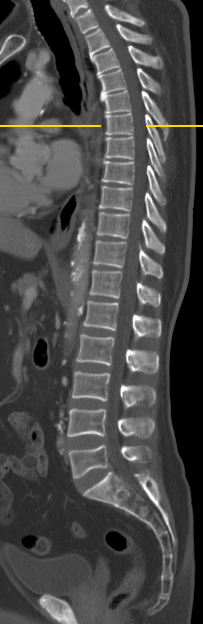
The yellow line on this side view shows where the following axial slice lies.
Level: T6.
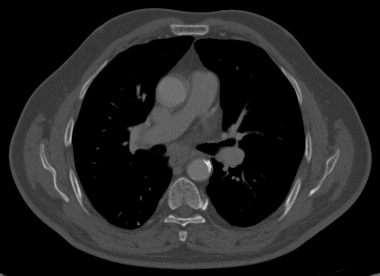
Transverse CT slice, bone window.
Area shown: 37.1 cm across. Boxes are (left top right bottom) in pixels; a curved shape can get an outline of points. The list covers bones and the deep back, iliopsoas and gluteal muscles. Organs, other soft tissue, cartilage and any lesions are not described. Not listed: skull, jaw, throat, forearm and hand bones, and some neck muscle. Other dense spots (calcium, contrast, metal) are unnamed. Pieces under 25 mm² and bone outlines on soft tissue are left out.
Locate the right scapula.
At (40 145 68 200).
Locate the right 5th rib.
At (65 117 73 145).
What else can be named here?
Right 4th rib: (80 60 107 98)
Right deep back muscles: (148 226 177 245)
Sternum: (172 24 208 34)
Left 5th rib: (306 131 311 159)
Part of T5: (178 231 187 241)
T6 vertebra: (168 177 202 208) and (165 216 204 225)
Right 6th rib: (69 169 87 211)
Left scapula: (309 150 339 194)
Left 4th rib: (280 66 301 101)
Left deep back muscles: (189 226 225 247)
Left 6th rib: (280 179 301 218)